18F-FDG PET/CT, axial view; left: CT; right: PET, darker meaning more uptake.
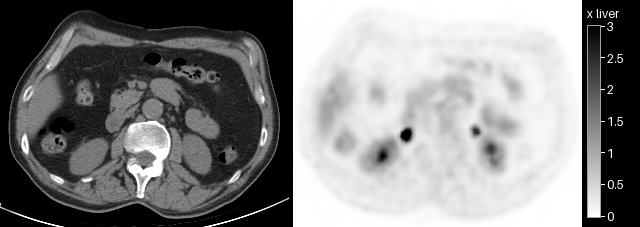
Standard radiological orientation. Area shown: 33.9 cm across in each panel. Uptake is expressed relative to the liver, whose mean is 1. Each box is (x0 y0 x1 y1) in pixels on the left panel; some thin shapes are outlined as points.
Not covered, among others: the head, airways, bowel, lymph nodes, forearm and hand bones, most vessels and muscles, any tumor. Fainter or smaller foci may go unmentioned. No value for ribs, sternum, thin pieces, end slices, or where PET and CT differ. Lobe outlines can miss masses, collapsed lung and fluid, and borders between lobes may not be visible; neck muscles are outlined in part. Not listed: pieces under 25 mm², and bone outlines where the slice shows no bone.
The slice passes through the abdomen.
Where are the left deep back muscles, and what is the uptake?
At (147 173 203 207); mean uptake 0.3 times the liver's.
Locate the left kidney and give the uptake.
At (184 134 211 172); mean uptake 1.4 times the liver's.
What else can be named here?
Aorta: (142 98 162 119); mean uptake 0.8 times the liver's
Right deep back muscles: (77 173 133 201); mean uptake 0.3 times the liver's
Right ribs: (23 87 31 100) and (22 135 27 153) and (50 175 62 183) and (82 178 91 181)
Right psoas: (111 136 120 157)
Pancreas: (111 89 141 111); mean uptake 0.8 times the liver's
Liver: (28 75 61 134); mean uptake on this slice 1.0 times the whole liver's mean
Vertebrae (parts of two levels): (128 121 169 174) and (129 164 157 197); mean uptake 0.6 times the liver's
Left ribs: (261 129 266 145) and (229 171 240 182)
Left psoas: (171 132 179 162)
Inferior vena cava: (124 109 133 116)
Right kidney: (70 138 107 174); mean uptake 1.6 times the liver's
On PET there is increased uptake at (180 128 185 133) and (194 145 200 153), in or next to the left kidney (brightest of these: peak uptake 2.6 times the liver's mean). On PET there is increased uptake at (84 149 94 161), in or next to the right kidney (peak above 3 times the liver's mean, the top of the scale).
Further areas of uptake in the abdomen or pelvis: (107 128 118 141); peak above 3 times the liver's mean, the top of the scale.